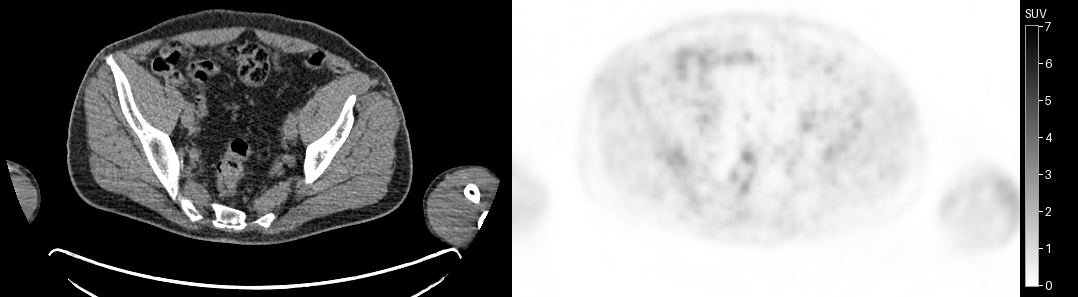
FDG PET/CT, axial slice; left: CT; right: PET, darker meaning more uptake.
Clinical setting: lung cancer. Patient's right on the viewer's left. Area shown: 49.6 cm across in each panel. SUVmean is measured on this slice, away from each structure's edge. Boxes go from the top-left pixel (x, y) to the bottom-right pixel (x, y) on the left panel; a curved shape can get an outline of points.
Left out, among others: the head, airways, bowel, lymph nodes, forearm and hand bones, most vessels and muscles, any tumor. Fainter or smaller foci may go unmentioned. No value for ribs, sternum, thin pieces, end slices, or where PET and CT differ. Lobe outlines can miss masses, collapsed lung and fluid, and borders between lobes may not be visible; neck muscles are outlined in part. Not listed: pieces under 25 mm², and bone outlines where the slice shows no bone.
Pelvic level.
| Structure | Location | Uptake |
|---|---|---|
| left iliac artery | (288, 111) to (296, 120) | - |
| right iliac artery | (184, 102) to (193, 112) | - |
| left iliac vein | (283, 118) to (297, 140) | SUVmean about 1.3 |
| right iliac vein | (181, 110) to (194, 126) | - |
| left gluteus maximus | outline (378, 173) (384, 173) (387, 181) (380, 197) (331, 210) (287, 229) (275, 227) (278, 219) (315, 196) | SUVmean about 0.6 |
| right gluteus maximus | outline (92, 154) (173, 202) (185, 220) (182, 223) (169, 220) (150, 206) (103, 186) (89, 166) | SUVmean about 0.7 |
| left gluteus medius | (328, 102) to (394, 181) | SUVmean about 0.8 |
| right gluteus medius | outline (94, 81) (99, 85) (100, 95) (117, 129) (151, 168) (150, 178) (138, 177) (92, 147) (87, 135) (86, 90) | SUVmean about 0.7 |
| left gluteus minimus | outline (366, 99) (374, 99) (379, 104) (353, 147) (344, 157) (337, 158) (338, 148) (354, 124) (358, 104) | SUVmean about 0.8 |
| right gluteus minimus | outline (103, 71) (111, 76) (120, 109) (136, 134) (137, 144) (120, 126) (104, 97) (100, 84) | SUVmean about 0.8 |
| left iliopsoas | (297, 73) to (364, 140) | SUVmean about 0.8 |
| right iliopsoas | (121, 61) to (182, 129) | SUVmean about 0.7 |
| left ilium | outline (352, 94) (353, 121) (347, 137) (322, 172) (313, 181) (306, 181) (306, 150) (337, 121) | SUVmean about 1.3 |
| right ilium | outline (111, 54) (130, 85) (137, 109) (170, 139) (179, 162) (174, 197) (158, 178) (138, 134) (124, 115) (114, 71) (106, 60) | SUVmean about 1.4 |
| sacrum | (212, 204) to (247, 229) and (180, 198) to (202, 220) and (254, 215) to (273, 226) | SUVmean about 1.0 |